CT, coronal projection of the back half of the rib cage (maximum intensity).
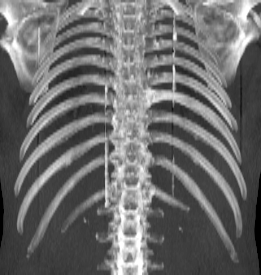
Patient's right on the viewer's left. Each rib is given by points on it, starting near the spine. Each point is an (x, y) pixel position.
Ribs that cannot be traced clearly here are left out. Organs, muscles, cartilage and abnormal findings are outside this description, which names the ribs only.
Right 2nd rib: (77, 3)
Right 3rd rib: (99, 15) (78, 17) (59, 28)
Right 4th rib: (99, 27) (78, 30) (57, 41)
Right 5th rib: (99, 42) (78, 45) (57, 54)
Right 6th rib: (99, 60) (78, 61) (57, 70)
Right 7th rib: (99, 79) (79, 80) (58, 89)
Right 8th rib: (101, 98) (80, 100) (59, 110)
Right 9th rib: (101, 116) (80, 124) (60, 136)
Right 10th rib: (101, 136) (81, 149) (60, 163)
Right 11th rib: (102, 159) (81, 173) (60, 195)
Right 12th rib: (102, 193) (80, 207)
Left 4th rib: (158, 29) (178, 30)
Left 5th rib: (157, 44) (178, 46) (199, 56)
Left 6th rib: (157, 61) (178, 61) (199, 72)
Left 7th rib: (158, 77) (179, 78) (200, 88)
Left 8th rib: (159, 94) (180, 97) (201, 109)
Left 9th rib: (159, 115) (180, 121) (201, 134)
Left 10th rib: (160, 136) (181, 145) (202, 162)
Left 11th rib: (160, 160) (181, 175) (201, 198)
Left 12th rib: (160, 193) (180, 204)